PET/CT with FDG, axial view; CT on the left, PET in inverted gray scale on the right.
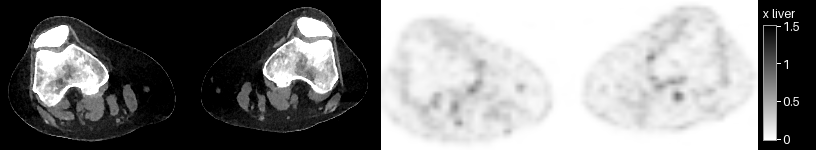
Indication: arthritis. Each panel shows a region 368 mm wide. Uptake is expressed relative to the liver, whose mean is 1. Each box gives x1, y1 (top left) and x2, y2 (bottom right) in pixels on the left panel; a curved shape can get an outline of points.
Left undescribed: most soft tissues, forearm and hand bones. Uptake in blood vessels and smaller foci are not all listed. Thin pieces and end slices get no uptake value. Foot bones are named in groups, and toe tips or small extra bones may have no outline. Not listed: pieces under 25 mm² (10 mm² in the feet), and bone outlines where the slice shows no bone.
Level of the knees.
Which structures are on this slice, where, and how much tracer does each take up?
Left femur, x1=265 y1=37 x2=339 y2=93, about 0.1 x liver. The right femur is at x1=33 y1=43 x2=107 y2=105, about 0.1 x liver. The left kneecap is at x1=297 y1=17 x2=331 y2=38, about 0.1 x liver. Right kneecap, x1=33 y1=25 x2=69 y2=47, about 0.2 x liver.